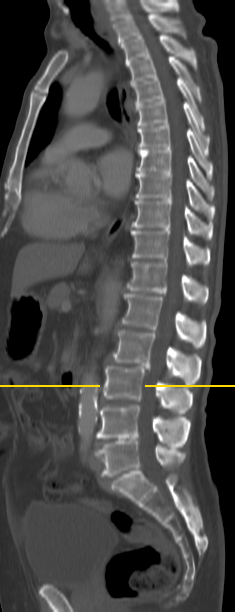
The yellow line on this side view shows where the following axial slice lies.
Level: L3.
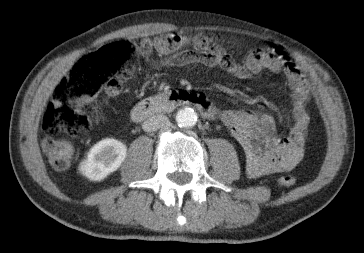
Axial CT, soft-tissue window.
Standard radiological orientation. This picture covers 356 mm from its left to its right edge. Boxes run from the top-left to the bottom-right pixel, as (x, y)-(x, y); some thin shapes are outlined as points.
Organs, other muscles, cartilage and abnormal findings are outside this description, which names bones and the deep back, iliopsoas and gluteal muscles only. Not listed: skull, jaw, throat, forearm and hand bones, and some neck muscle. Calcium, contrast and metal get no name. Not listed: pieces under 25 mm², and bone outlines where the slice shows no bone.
The part of L2 is at (166, 191)-(172, 203) and (178, 217)-(183, 223). The L3 vertebra is at outline (163, 132) (179, 132) (194, 138) (202, 147) (206, 174) (229, 187) (229, 191) (210, 185) (205, 189) (205, 199) (200, 200) (200, 195) (189, 188) (183, 191) (180, 207) (175, 188) (169, 188) (163, 199) (161, 191) (155, 191) (151, 186) (130, 186) (133, 181) (151, 180) (158, 173) (158, 149). Left deep back muscles: (187, 192)-(252, 230). Right deep back muscles at (104, 191)-(175, 228). Left psoas at (207, 138)-(239, 180). The right psoas is at (121, 137)-(152, 179).